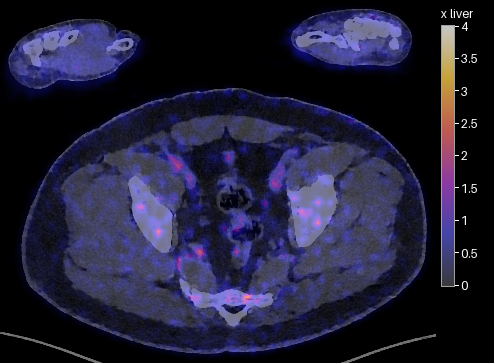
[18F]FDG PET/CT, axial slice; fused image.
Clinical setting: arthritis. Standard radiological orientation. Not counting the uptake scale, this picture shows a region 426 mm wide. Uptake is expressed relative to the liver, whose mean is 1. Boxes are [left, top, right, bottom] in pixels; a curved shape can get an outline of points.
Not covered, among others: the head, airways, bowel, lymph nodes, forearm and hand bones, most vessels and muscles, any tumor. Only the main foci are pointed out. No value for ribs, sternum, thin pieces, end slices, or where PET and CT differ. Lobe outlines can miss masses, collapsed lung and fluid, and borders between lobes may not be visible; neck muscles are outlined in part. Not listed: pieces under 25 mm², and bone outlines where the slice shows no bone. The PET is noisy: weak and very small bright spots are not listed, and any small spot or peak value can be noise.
Pelvic level.
Anatomy and uptake:
- Left external iliac or femoral artery: [281, 149, 296, 162]
- Right external iliac artery: [169, 155, 183, 168]
- Left external iliac vein: [269, 163, 285, 191]; mean uptake 1.2 times the liver's
- Right external iliac vein: [181, 166, 196, 188]
- Left gluteus maximus: outline 381,255 388,257 388,265 370,284 293,316 277,319 272,314 275,303 303,281 360,268; mean uptake 0.3 times the liver's
- Right gluteus maximus: [67, 263, 193, 324]; mean uptake 0.3 times the liver's
- Left gluteus medius: [311, 174, 396, 268]; mean uptake 0.3 times the liver's
- Right gluteus medius: [66, 181, 139, 271]; mean uptake 0.3 times the liver's
- Left gluteus minimus: [324, 174, 356, 242]; mean uptake 0.4 times the liver's
- Right gluteus minimus: outline 110,178 122,183 129,219 148,241 149,250 124,237 110,220 106,208 106,183; mean uptake 0.3 times the liver's
- Left iliopsoas: [286, 146, 351, 185]; mean uptake 0.3 times the liver's
- Right iliopsoas: [120, 154, 179, 207]; mean uptake 0.3 times the liver's
- Left ilium and acetabulum: [287, 174, 336, 247]; mean uptake 0.6 times the liver's
- Right ilium: [129, 176, 171, 252] and [181, 282, 187, 290]; mean uptake 0.6 times the liver's
- Sacrum: [188, 289, 272, 325]; mean uptake 0.9 times the liver's